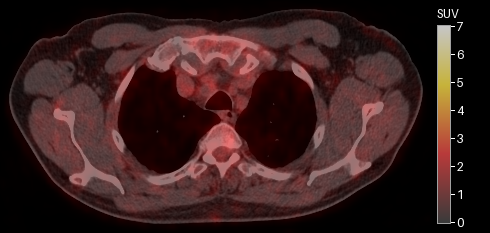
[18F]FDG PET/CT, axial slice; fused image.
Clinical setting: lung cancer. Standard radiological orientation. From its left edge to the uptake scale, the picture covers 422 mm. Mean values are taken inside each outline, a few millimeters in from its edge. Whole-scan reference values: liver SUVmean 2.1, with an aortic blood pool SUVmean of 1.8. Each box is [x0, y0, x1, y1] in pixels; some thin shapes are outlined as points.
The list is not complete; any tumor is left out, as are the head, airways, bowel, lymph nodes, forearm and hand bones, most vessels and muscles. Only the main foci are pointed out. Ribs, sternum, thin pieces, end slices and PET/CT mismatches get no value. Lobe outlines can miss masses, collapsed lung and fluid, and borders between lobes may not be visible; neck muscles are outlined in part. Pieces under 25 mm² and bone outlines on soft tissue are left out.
The slice passes through the chest.
The left upper lobe is at [236, 72, 315, 166], SUVmean 0.5, well below the liver. Right upper lobe [119, 68, 218, 171]: SUVmean 0.5, well below the liver. Left deep back muscles, [225, 169, 254, 191], SUVmean 0.9. The right deep back muscles are at [184, 169, 217, 193], SUVmean 0.8. The left clavicle is at [240, 53, 259, 73]. Right clavicle at [181, 60, 195, 73]. The left scapula is at outline 376,102 381,102 382,108 368,119 355,149 355,156 368,162 369,166 356,173 350,173 342,166 317,175 308,183 313,171 324,169 345,156 361,132 363,106, SUVmean 1.2. Right scapula, outline 56,109 73,112 75,141 94,167 119,181 122,192 113,183 99,178 92,178 85,184 70,179 71,175 83,169 84,163 72,141 69,126 54,116, SUVmean 1.0. Sternum at [186, 35, 252, 64]. The vertebrae (parts of two levels) are at [202, 123, 241, 148] and [204, 151, 214, 161] and [230, 154, 238, 159] and [208, 159, 235, 178] and [191, 163, 206, 176] and [239, 163, 250, 175], SUVmean 1.7. Right ribs at [149, 37, 185, 71] and [114, 69, 134, 101] and [113, 131, 124, 151] and outline 201,143 202,152 187,174 163,184 148,181 148,176 164,176 188,164 199,154. The left ribs are at [252, 45, 275, 70] and [293, 63, 312, 88] and [315, 126, 323, 148] and [251, 164, 289, 179].